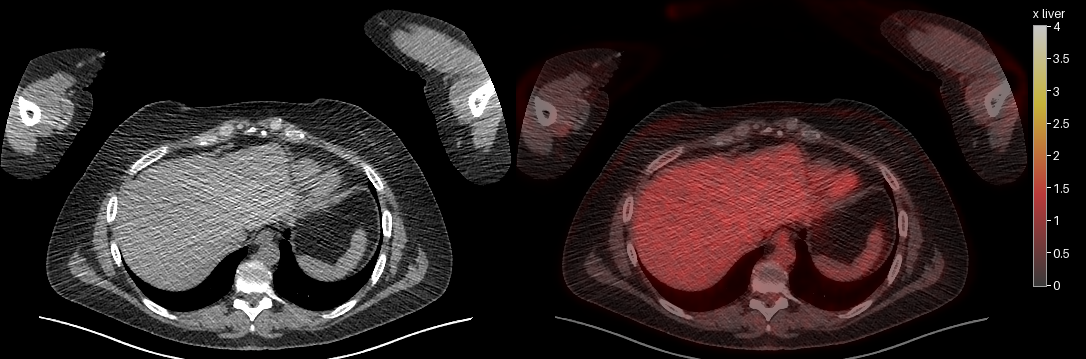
18F-FDG PET/CT, axial slice; left: CT; right: fused PET/CT.
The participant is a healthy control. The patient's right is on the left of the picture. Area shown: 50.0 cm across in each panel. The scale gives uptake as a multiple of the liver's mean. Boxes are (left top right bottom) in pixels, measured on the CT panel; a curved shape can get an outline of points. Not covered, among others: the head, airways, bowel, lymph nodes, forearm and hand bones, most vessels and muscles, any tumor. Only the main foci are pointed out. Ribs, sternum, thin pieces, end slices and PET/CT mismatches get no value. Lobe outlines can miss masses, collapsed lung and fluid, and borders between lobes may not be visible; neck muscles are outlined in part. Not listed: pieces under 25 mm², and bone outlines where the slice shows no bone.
Level of the lung bases and upper abdomen.
[{"structure": "liver", "location": "(116 144 287 289)", "uptake": "here 1.1 times the whole liver's mean"}, {"structure": "lower lobe of the left lung", "location": "outline 288,227 294,233 292,247 298,263 305,273 321,281 335,281 357,273 375,253 381,233 377,261 366,283 331,309 307,309 282,296 276,290 273,276 281,261 279,245", "uptake": "about 0.3 x liver"}, {"structure": "lower lobe of the right lung", "location": "outline 244,247 246,253 235,267 228,292 212,303 192,310 167,309 150,300 126,269 126,265 138,278 161,290 189,290 197,287 222,259", "uptake": "about 0.4 x liver"}, {"structure": "upper lobe of the left lung", "location": "(368 182 377 197)"}, {"structure": "spleen", "location": "outline 358,231 363,231 364,235 363,252 354,267 338,277 319,277 302,264 302,256 311,256 334,267", "uptake": "about 0.7 x liver"}, {"structure": "heart muscle", "location": "(304 173 337 207)"}, {"structure": "right ventricle", "location": "(295 160 317 179)"}, {"structure": "aorta", "location": "(258 244 280 266)", "uptake": "about 0.8 x liver"}, {"structure": "IVC", "location": "(227 230 246 247)"}, {"structure": "left paraspinal muscles", "location": "(257 310 307 332)", "uptake": "about 0.3 x liver"}, {"structure": "right paraspinal muscles", "location": "(200 310 247 332)", "uptake": "about 0.3 x liver"}, {"structure": "left humerus", "location": "(469 81 493 116)", "uptake": "about 0.2 x liver"}, {"structure": "right humerus", "location": "(19 97 40 126)", "uptake": "about 0.2 x liver"}, {"structure": "vertebrae (parts of two levels)", "location": "(237 279 268 292) and (260 299 270 302) and (234 302 271 319)"}, {"structure": "right ribs", "location": "outline 163,148 165,148 163,155 144,165 136,172 132,172 132,166 138,160 152,151 and (107 197 116 221) and (111 243 120 265) and (144 300 176 318)"}, {"structure": "left ribs", "location": "(365 166 382 190) and (383 211 391 236) and (372 254 385 285) and (267 289 277 298) and (323 300 354 318)"}]